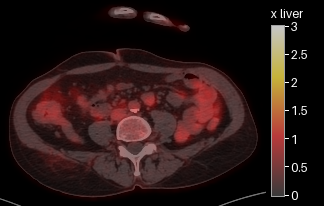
18F-FDG PET/CT, transverse slice; PET fused with CT.
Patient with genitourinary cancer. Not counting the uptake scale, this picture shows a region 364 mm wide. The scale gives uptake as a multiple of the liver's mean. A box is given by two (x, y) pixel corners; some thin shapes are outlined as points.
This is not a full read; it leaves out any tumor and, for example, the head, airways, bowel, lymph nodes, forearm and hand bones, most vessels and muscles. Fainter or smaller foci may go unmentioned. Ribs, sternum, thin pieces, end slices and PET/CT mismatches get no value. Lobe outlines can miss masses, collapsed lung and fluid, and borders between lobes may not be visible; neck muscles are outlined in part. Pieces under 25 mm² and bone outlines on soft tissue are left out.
Abdomen.
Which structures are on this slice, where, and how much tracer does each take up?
Aorta: (127, 99)-(137, 111). Inferior vena cava, (111, 108)-(124, 119), mean uptake 0.8 times the liver's. Left deep back muscles, (142, 152)-(179, 181), mean uptake 0.2 times the liver's. The right deep back muscles are at (94, 157)-(132, 183), mean uptake 0.2 times the liver's. Left psoas (152, 112)-(174, 138): mean uptake 0.2 times the liver's. The right psoas is at (90, 120)-(111, 144), mean uptake 0.2 times the liver's. Vertebrae (parts of two levels) (116, 116)-(150, 140) and (150, 145)-(155, 149) and outline (147, 146) (151, 148) (151, 151) (145, 153) (139, 159) (139, 174) (134, 174) (134, 162) (128, 157) (121, 155) (119, 147) (124, 148) (129, 153) (137, 154): mean uptake 0.6 times the liver's.